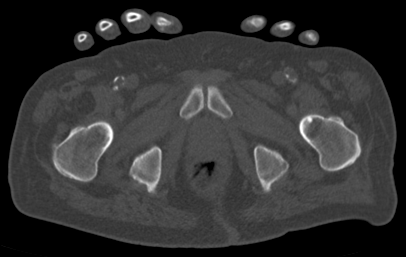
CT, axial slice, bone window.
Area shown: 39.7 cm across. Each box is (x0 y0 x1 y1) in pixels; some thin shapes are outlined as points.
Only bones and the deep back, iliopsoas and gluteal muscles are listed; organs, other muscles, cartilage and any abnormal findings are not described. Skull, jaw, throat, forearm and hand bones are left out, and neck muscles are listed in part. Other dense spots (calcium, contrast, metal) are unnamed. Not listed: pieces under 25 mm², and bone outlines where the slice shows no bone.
Pelvic level.
Structures:
- Left ischium: (254 144 288 191)
- Left pubic bone: (208 84 231 120)
- Right ischium: (129 146 162 193)
- Right pubic bone: (180 84 204 120)
- Left femur: (298 112 361 171)
- Right femur: (52 120 114 181)
- Left gluteus maximus: (245 174 368 220)
- Right gluteus maximus: (57 184 193 228)
- Left iliopsoas: (297 84 325 108)
- Right iliopsoas: (94 86 116 113)